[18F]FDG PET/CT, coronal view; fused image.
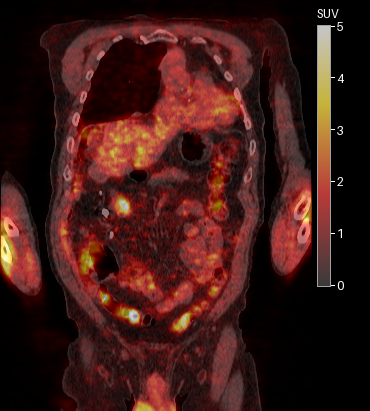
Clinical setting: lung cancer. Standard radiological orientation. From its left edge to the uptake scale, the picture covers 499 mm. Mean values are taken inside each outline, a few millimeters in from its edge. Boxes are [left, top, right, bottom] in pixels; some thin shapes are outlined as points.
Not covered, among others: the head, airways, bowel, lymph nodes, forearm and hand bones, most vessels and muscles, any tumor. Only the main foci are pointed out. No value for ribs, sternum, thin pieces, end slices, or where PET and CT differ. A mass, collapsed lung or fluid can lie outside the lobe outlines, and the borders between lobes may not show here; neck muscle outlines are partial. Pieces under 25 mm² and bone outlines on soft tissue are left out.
The plane lies in the front part of the trunk.
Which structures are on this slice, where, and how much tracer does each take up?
[{"structure": "liver", "location": "[87, 122, 179, 183]", "uptake": "SUVmean 2.1"}, {"structure": "right lower lobe", "location": "[77, 111, 100, 128]"}, {"structure": "right middle lobe", "location": "[83, 86, 154, 121]", "uptake": "SUVmean 0.5"}, {"structure": "right upper lobe", "location": "[91, 39, 165, 93]", "uptake": "SUVmean 0.5"}, {"structure": "pancreas", "location": "[146, 167, 189, 187]", "uptake": "SUVmean 0.8"}, {"structure": "stomach", "location": "[178, 129, 212, 164]", "uptake": "SUVmean 0.3"}, {"structure": "right atrium", "location": "[155, 92, 180, 121]", "uptake": "SUVmean 1.7"}, {"structure": "right ventricle", "location": "[172, 75, 234, 127]", "uptake": "SUVmean 1.8"}, {"structure": "aorta", "location": "[160, 49, 189, 93]", "uptake": "SUVmean 1.4"}, {"structure": "portal and splenic vein", "location": "[165, 184, 172, 187] and [133, 154, 138, 157]"}, {"structure": "sternum", "location": "[143, 28, 175, 42]"}, {"structure": "right ribs", "location": "[112, 36, 121, 42] and [96, 51, 103, 59] and [85, 71, 92, 80] and [80, 92, 85, 102] and [72, 113, 78, 125] and [66, 137, 72, 149] and [63, 165, 69, 179]"}, {"structure": "left ribs", "location": "[193, 38, 204, 42] and [214, 56, 220, 63] and [225, 71, 231, 80] and [235, 88, 240, 100] and [244, 116, 249, 128] and [250, 141, 255, 153] and [244, 167, 250, 181]"}]
There is a focus of increased uptake in or next to an elbow, forearm or hand (peak SUV 4.5 in this picture), at [2, 255, 7, 260]. Focal uptake in or next to an elbow, forearm or hand, at [4, 240, 8, 250]: peak SUV 4.2 in this picture. Focal uptake in or next to an elbow, forearm or hand, at [5, 265, 6, 271]: peak SUV 4.1 in this picture.
There is increased uptake outside the named organs at [127, 310, 137, 322], [118, 199, 128, 211], [180, 315, 187, 326], [102, 295, 107, 299] and [87, 261, 90, 264] (highest among them: peak above SUV 5, the top of the scale).